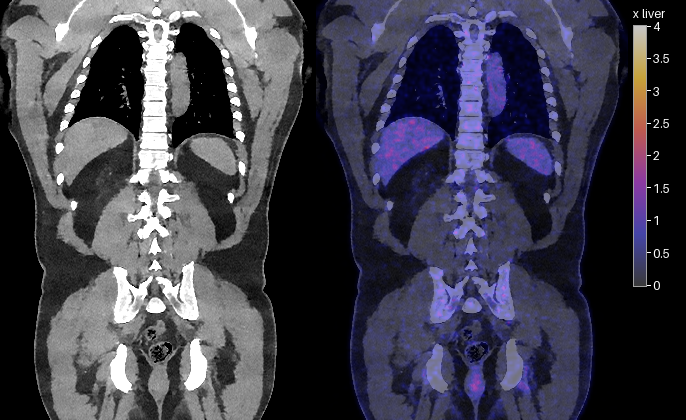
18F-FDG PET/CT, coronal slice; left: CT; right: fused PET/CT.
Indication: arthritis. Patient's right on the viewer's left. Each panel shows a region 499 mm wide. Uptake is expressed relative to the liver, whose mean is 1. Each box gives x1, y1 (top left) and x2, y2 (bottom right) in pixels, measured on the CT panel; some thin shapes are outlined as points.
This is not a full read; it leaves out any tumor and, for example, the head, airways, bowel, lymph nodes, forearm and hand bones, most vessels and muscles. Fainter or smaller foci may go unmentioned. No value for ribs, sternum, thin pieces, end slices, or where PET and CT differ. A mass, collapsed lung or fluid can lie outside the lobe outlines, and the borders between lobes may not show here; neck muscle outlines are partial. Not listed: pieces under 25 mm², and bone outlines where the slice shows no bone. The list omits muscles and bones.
The plane lies in the back part of the trunk.
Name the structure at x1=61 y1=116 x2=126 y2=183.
Liver, mean uptake on this slice 0.9 times the whole liver's mean.
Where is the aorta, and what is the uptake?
At x1=169 y1=52 x2=189 y2=115; mean uptake 0.9 times the liver's.
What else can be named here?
Spleen: x1=189 y1=135 x2=235 y2=174; mean uptake 0.9 times the liver's
Left lower lobe: x1=172 y1=51 x2=233 y2=145; mean uptake 0.3 times the liver's
Right upper lobe: x1=91 y1=24 x2=141 y2=59; mean uptake 0.3 times the liver's
Left upper lobe: x1=175 y1=22 x2=223 y2=66; mean uptake 0.3 times the liver's
Right lower lobe: x1=69 y1=52 x2=142 y2=138; mean uptake 0.3 times the liver's